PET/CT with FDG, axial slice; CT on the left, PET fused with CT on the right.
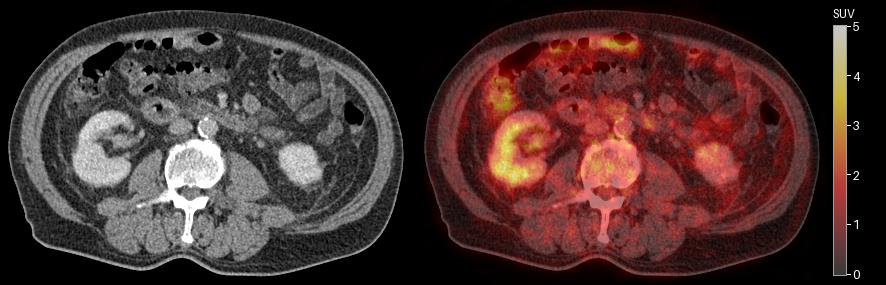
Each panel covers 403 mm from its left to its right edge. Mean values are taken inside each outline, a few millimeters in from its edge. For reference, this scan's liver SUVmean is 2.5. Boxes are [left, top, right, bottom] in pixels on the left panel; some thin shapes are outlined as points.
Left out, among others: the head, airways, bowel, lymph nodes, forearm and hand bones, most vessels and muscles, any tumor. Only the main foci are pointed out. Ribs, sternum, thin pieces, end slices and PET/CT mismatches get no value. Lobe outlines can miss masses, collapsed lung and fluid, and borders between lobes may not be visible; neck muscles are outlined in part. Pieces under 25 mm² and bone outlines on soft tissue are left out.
The slice passes through the abdomen.
Left kidney: [279, 144, 321, 183]. Right kidney [73, 111, 131, 185]: SUVmean 2.8, similar to the liver. Aorta, [198, 118, 217, 136], SUVmean 1.8, below the liver. The inferior vena cava is at [169, 118, 192, 134], SUVmean 1.8, below the liver. Left deep back muscles [195, 211, 264, 256]: SUVmean 0.8. The right deep back muscles are at [108, 209, 181, 251], SUVmean 1.1. The left psoas is at [227, 155, 264, 200], SUVmean 1.1. Right psoas [128, 152, 161, 196]: SUVmean 1.1. Vertebra, [158, 140, 224, 242], SUVmean 2.0.